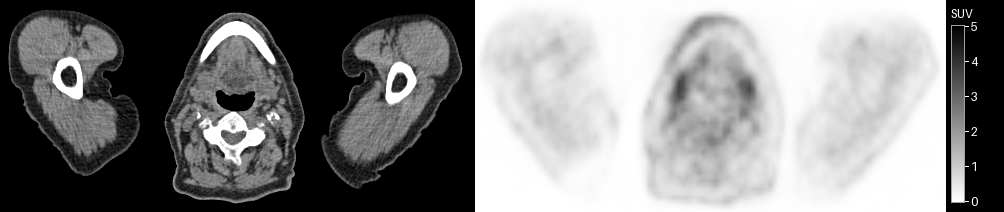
PET/CT with FDG, axial view; CT on the left, PET in inverted gray scale on the right.
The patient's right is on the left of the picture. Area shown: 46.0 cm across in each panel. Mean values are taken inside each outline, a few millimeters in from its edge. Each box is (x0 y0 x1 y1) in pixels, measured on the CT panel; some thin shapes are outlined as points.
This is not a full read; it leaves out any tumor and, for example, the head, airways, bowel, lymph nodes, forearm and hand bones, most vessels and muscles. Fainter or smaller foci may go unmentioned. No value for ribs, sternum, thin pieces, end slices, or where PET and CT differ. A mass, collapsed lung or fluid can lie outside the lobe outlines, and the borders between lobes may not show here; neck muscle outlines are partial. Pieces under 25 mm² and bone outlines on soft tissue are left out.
Level of the middle cervical spine.
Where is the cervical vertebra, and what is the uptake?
Outline 230,112 243,119 248,131 261,131 264,135 258,143 239,152 238,164 227,159 217,144 207,140 205,131 209,126 200,125 205,119 210,119 215,127; mean SUV 1.8.
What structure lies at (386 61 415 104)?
Left humerus, mean SUV 0.7.
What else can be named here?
Right humerus: (53 56 82 99); mean SUV 0.5
A focus of increased uptake lies at the level of the middle of the neck, right of the midline, in front of the spine, at (203 81 207 95); SUV up to 3.7 here.